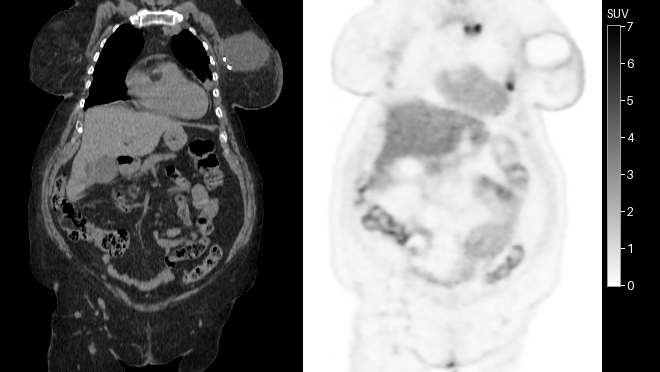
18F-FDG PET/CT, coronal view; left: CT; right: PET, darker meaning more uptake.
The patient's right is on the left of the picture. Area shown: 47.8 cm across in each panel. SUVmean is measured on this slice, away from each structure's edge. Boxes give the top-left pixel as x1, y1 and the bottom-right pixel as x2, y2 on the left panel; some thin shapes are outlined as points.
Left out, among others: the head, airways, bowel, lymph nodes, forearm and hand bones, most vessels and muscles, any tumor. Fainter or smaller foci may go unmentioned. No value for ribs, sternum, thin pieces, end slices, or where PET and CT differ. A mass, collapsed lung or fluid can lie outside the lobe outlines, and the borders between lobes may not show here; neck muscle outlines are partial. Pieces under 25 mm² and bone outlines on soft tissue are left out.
The plane lies in the front part of the trunk.
Anatomy and uptake:
Gallbladder: x1=86 y1=156 x2=116 y2=181; SUVmean 0.6, well below the liver
Liver: x1=67 y1=105 x2=180 y2=201; SUVmean 2.8
Right lower lobe: x1=84 y1=105 x2=86 y2=108
Right middle lobe: x1=84 y1=67 x2=127 y2=106; SUVmean 0.6, well below the liver
Left upper lobe: x1=171 y1=30 x2=211 y2=80; SUVmean 0.4, well below the liver
Right upper lobe: x1=93 y1=25 x2=142 y2=71; SUVmean 0.4, well below the liver
Pancreas: x1=139 y1=153 x2=175 y2=173; SUVmean 1.5, below the liver
Stomach: x1=163 y1=126 x2=186 y2=150; SUVmean 2.3, below the liver
Myocardium: x1=171 y1=81 x2=207 y2=118; SUVmean 2.0, below the liver
Right atrium: x1=124 y1=65 x2=146 y2=97; SUVmean 1.2, below the liver
Left ventricle: x1=181 y1=89 x2=202 y2=115; SUVmean 2.1, below the liver
Right ventricle: x1=140 y1=63 x2=186 y2=117; SUVmean 1.8, below the liver
Portal and splenic vein: x1=126 y1=140 x2=129 y2=143
Sternum: x1=139 y1=11 x2=174 y2=25
Right ribs: x1=112 y1=25 x2=117 y2=32 and x1=100 y1=40 x2=105 y2=46 and x1=93 y1=53 x2=98 y2=60 and x1=88 y1=67 x2=92 y2=73 and x1=85 y1=81 x2=90 y2=88 and x1=80 y1=98 x2=83 y2=108 and x1=76 y1=121 x2=81 y2=131
Left ribs: x1=189 y1=28 x2=195 y2=34 and x1=203 y1=42 x2=206 y2=50 and x1=210 y1=58 x2=213 y2=64 and x1=212 y1=74 x2=216 y2=80 and x1=213 y1=89 x2=217 y2=96 and x1=216 y1=109 x2=221 y2=117
A focus of increased uptake lies in the chest, left of the midline, next to the sternum, at x1=170 y1=25 x2=176 y2=31; peak SUV 6.0 in this picture. There is a focus of increased uptake in the chest, left of the midline, next to the left upper lobe and the myocardium (peak SUV 5.3 in this picture), at x1=204 y1=82 x2=209 y2=88. There is a focus of increased uptake in the chest, near the midline, next to the sternum (peak SUV 4.9 in this picture), at x1=162 y1=26 x2=166 y2=31.